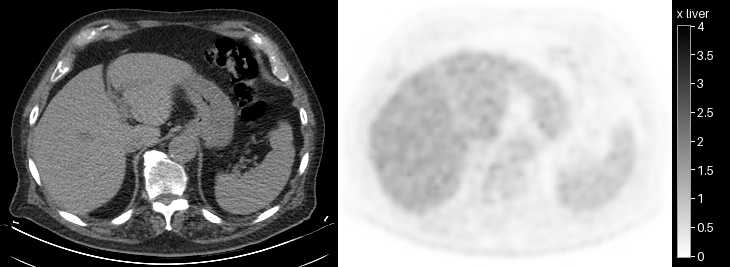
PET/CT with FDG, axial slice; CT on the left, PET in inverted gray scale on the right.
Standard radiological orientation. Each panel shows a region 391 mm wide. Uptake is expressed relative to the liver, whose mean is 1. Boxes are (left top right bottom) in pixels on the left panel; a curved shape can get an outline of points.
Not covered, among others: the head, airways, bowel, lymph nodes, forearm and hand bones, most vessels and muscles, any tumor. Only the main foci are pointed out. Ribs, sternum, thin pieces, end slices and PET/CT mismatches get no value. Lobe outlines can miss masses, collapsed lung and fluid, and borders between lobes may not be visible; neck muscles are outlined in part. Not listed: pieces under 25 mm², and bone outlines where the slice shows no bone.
Abdominal level.
Outlined structures:
- Liver: (32 53 198 213); mean uptake on this slice 1.1 times the whole liver's mean
- Spleen: (214 125 294 213); about 0.7 x liver
- Stomach with its contents: (181 77 234 148); about 0.8 x liver
- Aorta: (168 136 197 162); about 0.8 x liver
- IVC: (125 141 140 152)
- Portal or splenic vein: (119 104 127 117)
- Left paraspinal muscles: (172 213 215 236); about 0.2 x liver
- Right paraspinal muscles: (119 215 162 236); about 0.3 x liver
- Vertebra: (145 152 185 197) and outline 180,201 185,202 187,206 182,209 175,209 171,213 169,217 170,228 167,229 164,214 155,210 154,204 168,206; about 0.7 x liver
- Right ribs: (51 63 66 81) and (29 107 37 124) and (29 160 39 184) and (59 211 85 225) and (111 211 131 224)
- Left ribs: (282 76 288 81) and (300 109 306 124) and (299 154 308 173) and (254 206 278 222) and (203 210 221 222)